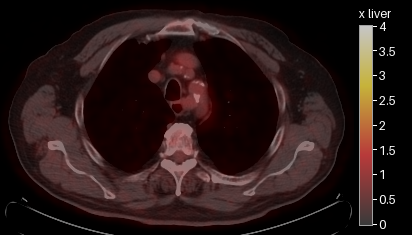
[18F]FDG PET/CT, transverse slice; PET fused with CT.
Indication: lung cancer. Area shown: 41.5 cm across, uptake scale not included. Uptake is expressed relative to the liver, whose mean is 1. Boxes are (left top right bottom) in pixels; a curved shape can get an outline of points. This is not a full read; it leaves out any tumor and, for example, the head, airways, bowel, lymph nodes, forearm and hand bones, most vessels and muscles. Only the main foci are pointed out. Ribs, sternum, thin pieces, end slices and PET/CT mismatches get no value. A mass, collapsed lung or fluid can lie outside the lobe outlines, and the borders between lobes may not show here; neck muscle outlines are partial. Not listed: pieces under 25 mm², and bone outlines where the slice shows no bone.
Thoracic level.
Anatomy and uptake:
- Left upper lobe: (196 40 277 171); mean uptake 0.2 times the liver's
- Right upper lobe: (83 42 173 169); mean uptake 0.2 times the liver's
- Left deep back muscles: (183 172 209 193); mean uptake 0.3 times the liver's
- Right deep back muscles: (147 171 174 194); mean uptake 0.3 times the liver's
- Left scapula: outline 304,141 313,143 313,147 310,150 298,151 288,168 281,173 268,176 258,184 253,194 244,193 267,175 283,169 293,159 297,147
- Right scapula: outline 55,140 62,143 68,160 77,170 91,175 114,196 105,197 102,188 91,177 74,171 68,165 61,150 49,148 48,143
- Sternum: (159 19 193 34)
- Vertebrae (parts of three levels): (169 123 190 131) and (165 131 192 155) and (164 160 171 162) and (185 160 193 163) and outline 163,161 175,165 195,162 181,178 179,194 176,194 177,185 174,176 161,165 and (198 172 208 180); mean uptake 0.6 times the liver's
- Right ribs: (100 37 126 68) and (76 101 82 125) and (86 143 102 165) and (131 172 144 178)
- Left ribs: (214 30 242 48) and (275 85 284 110) and (270 128 282 154) and (211 171 250 184)